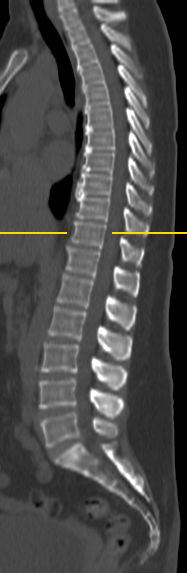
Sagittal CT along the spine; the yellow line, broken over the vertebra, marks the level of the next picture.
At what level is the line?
Level: T11.
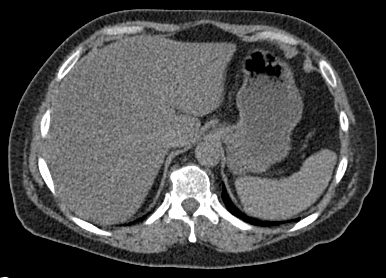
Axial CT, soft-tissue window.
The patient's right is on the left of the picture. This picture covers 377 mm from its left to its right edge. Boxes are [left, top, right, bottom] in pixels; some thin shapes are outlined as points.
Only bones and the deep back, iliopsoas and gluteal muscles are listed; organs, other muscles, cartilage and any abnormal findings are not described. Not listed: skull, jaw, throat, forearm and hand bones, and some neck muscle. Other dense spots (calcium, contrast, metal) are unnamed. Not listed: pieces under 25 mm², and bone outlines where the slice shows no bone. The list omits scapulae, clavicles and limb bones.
Anatomy:
Part of T10: [184, 218, 194, 241]
T11 vertebra: [164, 165, 218, 223]
Left 7th rib: [321, 61, 335, 86]
Left 8th rib: [341, 111, 347, 129]
Left 9th rib: [338, 158, 346, 181]
Left 10th rib: [292, 213, 318, 230]
Left 11th rib: outline 212,195 216,197 217,202 225,211 233,218 249,225 249,229 244,229 220,215 211,205
Right 7th rib: [59, 50, 78, 77]
Right 8th rib: [41, 110, 49, 135]
Right 9th rib: [39, 158, 53, 192]
Right 10th rib: [73, 218, 109, 234]
Right 11th rib: [145, 194, 170, 224]
Left deep back muscles: [198, 221, 254, 249]
Right deep back muscles: [125, 222, 186, 249]